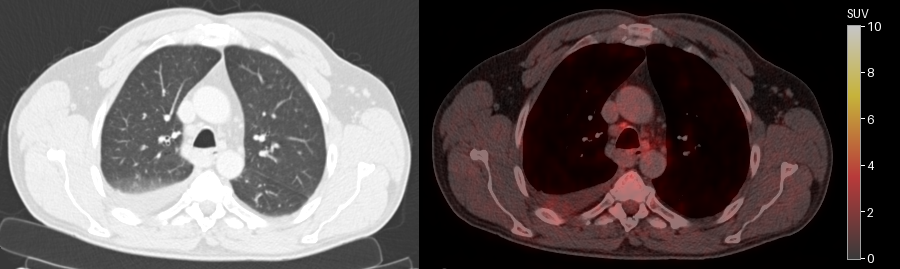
PET/CT with FDG, transverse slice (lung window); CT on the left, PET fused with CT on the right.
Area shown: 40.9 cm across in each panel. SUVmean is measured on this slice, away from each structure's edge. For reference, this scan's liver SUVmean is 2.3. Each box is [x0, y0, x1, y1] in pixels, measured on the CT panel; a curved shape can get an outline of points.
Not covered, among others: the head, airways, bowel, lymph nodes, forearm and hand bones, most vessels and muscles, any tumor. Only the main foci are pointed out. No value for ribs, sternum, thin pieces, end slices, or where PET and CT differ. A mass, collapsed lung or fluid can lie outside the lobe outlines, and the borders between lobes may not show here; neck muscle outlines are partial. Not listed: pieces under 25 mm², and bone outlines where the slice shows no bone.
The slice passes through the chest.
| Structure | Location | Uptake |
|---|---|---|
| left lower lobe | [229, 168, 309, 216] | SUVmean about 0.6, well below the liver |
| left upper lobe | [225, 45, 325, 196] | SUVmean about 0.4, well below the liver |
| right upper lobe | [100, 45, 221, 193] | SUVmean about 0.5, well below the liver |
| aorta | [194, 86, 230, 122] and [217, 150, 242, 178] | SUVmean about 1.3, below the liver |
| left deep back muscles | [211, 223, 248, 242] | SUVmean about 1.1 |
| right deep back muscles | [162, 222, 199, 242] | SUVmean about 0.8 |
| left scapula | outline 359,162 373,164 374,167 360,180 357,194 331,220 319,228 315,241 304,241 305,236 314,233 322,222 328,220 338,207 355,193 | - |
| right scapula | outline 51,149 63,151 68,188 72,197 95,222 106,229 107,235 95,234 89,230 88,217 74,204 65,188 65,171 61,163 47,155 | - |
| sternum | [200, 24, 233, 45] | - |
| vertebrae (parts of two levels) | [188, 171, 225, 201] and [186, 203, 202, 216] and [211, 205, 224, 216] and [191, 214, 215, 230] and [174, 216, 187, 222] and [228, 217, 241, 227] | SUVmean about 2.4 |
| right ribs | [145, 38, 165, 53] and [92, 106, 104, 147] and [92, 166, 104, 196] and [161, 194, 189, 222] and [114, 208, 139, 224] | - |
| left ribs | [308, 85, 327, 122] and [328, 146, 336, 175] and outline 229,193 242,208 261,219 261,224 251,227 238,215 228,210 224,200 and [294, 199, 319, 222] | - |